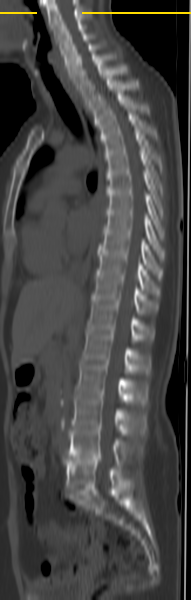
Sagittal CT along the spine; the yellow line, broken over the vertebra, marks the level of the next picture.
The slice is at C2.
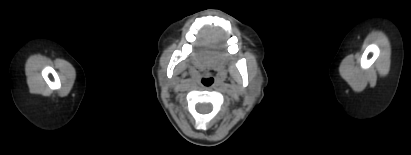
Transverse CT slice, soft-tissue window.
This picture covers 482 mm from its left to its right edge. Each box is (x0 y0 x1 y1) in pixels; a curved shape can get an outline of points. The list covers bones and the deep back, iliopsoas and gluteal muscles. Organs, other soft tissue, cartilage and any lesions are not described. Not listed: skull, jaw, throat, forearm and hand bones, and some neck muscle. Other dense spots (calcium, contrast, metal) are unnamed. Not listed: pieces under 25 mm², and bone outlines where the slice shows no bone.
Structures:
- C2 vertebra: (187 91 221 129)
- Left humerus: (361 44 379 67)
- Right humerus: (42 66 60 89)